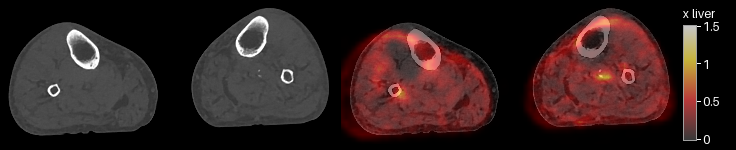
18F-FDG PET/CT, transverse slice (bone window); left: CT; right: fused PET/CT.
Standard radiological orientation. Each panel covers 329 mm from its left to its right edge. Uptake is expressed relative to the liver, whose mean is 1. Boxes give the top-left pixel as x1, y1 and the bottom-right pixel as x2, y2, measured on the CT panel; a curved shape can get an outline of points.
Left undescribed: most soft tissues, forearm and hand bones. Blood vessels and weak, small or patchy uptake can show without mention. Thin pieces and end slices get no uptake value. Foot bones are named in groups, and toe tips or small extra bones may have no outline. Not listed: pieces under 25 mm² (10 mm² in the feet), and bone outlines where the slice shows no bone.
Lower legs.
[{"structure": "left fibula", "location": "x1=281 y1=69 x2=294 y2=83"}, {"structure": "right fibula", "location": "x1=47 y1=83 x2=60 y2=96"}, {"structure": "left tibia", "location": "x1=235 y1=15 x2=269 y2=57", "uptake": "mean uptake 0.2 times the liver's"}, {"structure": "right tibia", "location": "x1=66 y1=29 x2=100 y2=69", "uptake": "mean uptake 0.4 times the liver's"}]